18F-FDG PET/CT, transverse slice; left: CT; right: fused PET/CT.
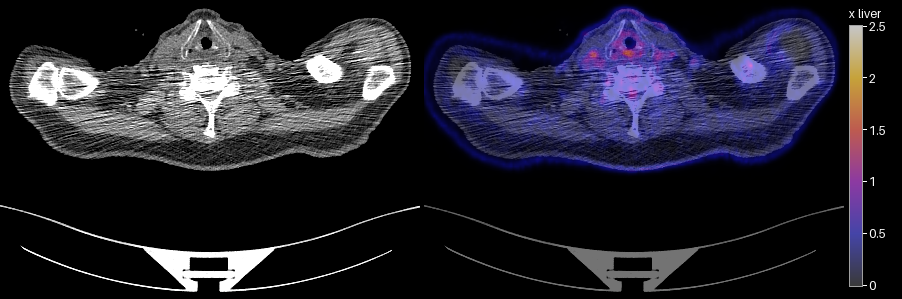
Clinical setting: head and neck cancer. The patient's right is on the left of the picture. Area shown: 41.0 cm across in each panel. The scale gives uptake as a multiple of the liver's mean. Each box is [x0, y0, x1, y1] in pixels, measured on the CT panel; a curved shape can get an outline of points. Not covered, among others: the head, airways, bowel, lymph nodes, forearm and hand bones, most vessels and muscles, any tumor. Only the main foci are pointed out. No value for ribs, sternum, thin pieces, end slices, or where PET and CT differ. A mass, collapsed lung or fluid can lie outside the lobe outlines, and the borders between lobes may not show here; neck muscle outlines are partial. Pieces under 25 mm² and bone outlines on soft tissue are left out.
Level of the lower cervical spine.
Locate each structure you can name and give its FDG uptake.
[{"structure": "left deep back muscles (part)", "location": "[218, 100, 251, 133]", "uptake": "mean uptake 0.3 times the liver's"}, {"structure": "right deep back muscles (part)", "location": "[167, 105, 202, 133]", "uptake": "mean uptake 0.3 times the liver's"}, {"structure": "left clavicle", "location": "[306, 55, 357, 83]", "uptake": "mean uptake 0.5 times the liver's"}, {"structure": "right clavicle", "location": "[58, 68, 98, 98]", "uptake": "mean uptake 0.3 times the liver's"}, {"structure": "left scapula", "location": "[358, 48, 393, 101]", "uptake": "mean uptake 0.2 times the liver's"}, {"structure": "right scapula", "location": "[29, 63, 58, 106]", "uptake": "mean uptake 0.3 times the liver's"}, {"structure": "cervical vertebrae (parts of two levels)", "location": "[184, 67, 235, 88] and outline 224,83 226,86 235,83 239,89 233,95 224,94 219,100 213,113 213,135 209,136 205,134 209,123 209,112 202,101 216,100 225,87 and [180, 85, 196, 96] and [184, 96, 194, 99]", "uptake": "mean uptake 0.6 times the liver's"}]